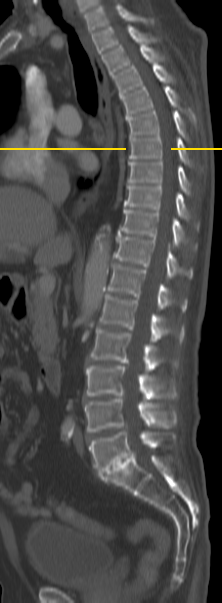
The yellow line on this side view shows where the following axial slice lies.
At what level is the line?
The line runs through the body of T7.
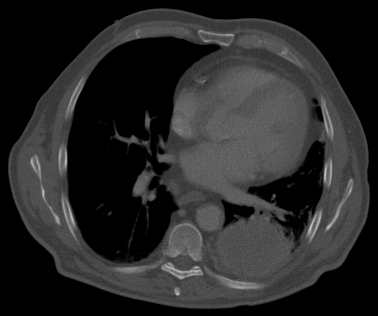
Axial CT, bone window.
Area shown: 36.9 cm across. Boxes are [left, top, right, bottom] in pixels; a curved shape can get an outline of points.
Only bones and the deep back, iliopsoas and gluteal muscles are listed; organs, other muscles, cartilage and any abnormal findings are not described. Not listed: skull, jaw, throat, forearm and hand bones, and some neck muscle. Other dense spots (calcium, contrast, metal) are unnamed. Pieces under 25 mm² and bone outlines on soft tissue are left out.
On this slice:
- Part of T6: [175, 287, 179, 294]
- T7 vertebra: [167, 223, 202, 260] and [161, 264, 202, 279]
- Left 4th rib: [280, 47, 300, 66]
- Left 5th rib: [321, 98, 333, 140]
- Left 6th rib: [324, 160, 331, 186]
- Left 7th rib: [306, 210, 320, 242]
- Left 8th rib: outline 204,265 214,274 227,279 262,285 256,288 227,286 210,275
- Right 4th rib: [135, 29, 139, 37]
- Right 5th rib: [66, 78, 83, 117]
- Right 6th rib: [58, 146, 66, 174]
- Right 7th rib: [61, 196, 77, 240]
- Right 8th rib: [116, 259, 162, 273]
- Sternum: [198, 29, 234, 45]
- Left scapula: [326, 180, 352, 229]
- Right scapula: outline 35,155 40,165 45,198 57,215 59,223 55,220 42,197 39,178 30,163 31,158
- Left deep back muscles: [184, 278, 225, 297]
- Right deep back muscles: [138, 272, 172, 292]